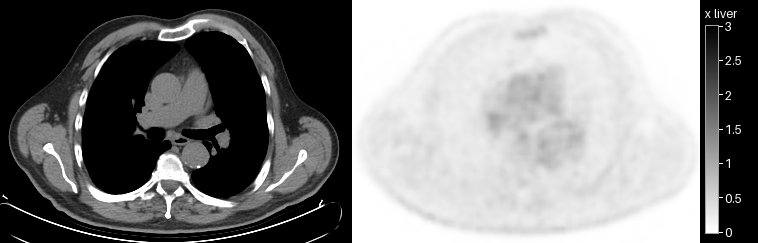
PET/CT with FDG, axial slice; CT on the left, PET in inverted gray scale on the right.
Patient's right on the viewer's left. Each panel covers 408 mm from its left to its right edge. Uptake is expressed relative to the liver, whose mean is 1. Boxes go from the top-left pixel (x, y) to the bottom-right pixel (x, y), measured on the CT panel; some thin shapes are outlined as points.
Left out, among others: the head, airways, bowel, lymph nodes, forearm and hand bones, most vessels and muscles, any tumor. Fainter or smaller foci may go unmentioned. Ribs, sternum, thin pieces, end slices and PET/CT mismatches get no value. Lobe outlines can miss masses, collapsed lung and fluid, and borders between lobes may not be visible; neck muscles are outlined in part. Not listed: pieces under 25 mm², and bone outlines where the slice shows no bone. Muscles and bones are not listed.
Chest.
Structures:
- Left lower lobe: (192, 138) to (266, 197); mean uptake 0.3 times the liver's
- Right lower lobe: (87, 140) to (170, 194); mean uptake 0.3 times the liver's
- Left upper lobe: (185, 32) to (267, 146); mean uptake 0.3 times the liver's
- Right upper lobe: (82, 41) to (179, 165); mean uptake 0.3 times the liver's
- Aorta: (182, 141) to (209, 168) and (152, 73) to (174, 95) and (163, 85) to (171, 96); mean uptake 0.8 times the liver's
- Pulmonary artery: (146, 73) to (205, 124) and (219, 134) to (228, 145); mean uptake 0.8 times the liver's